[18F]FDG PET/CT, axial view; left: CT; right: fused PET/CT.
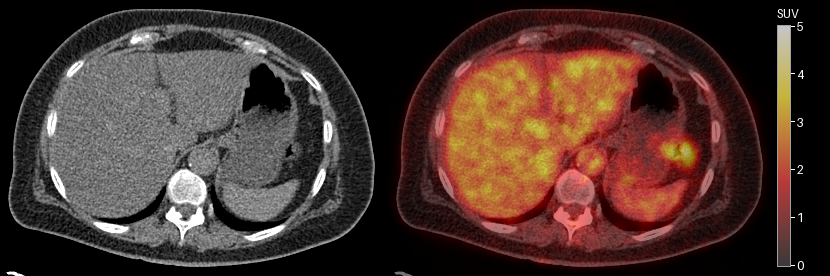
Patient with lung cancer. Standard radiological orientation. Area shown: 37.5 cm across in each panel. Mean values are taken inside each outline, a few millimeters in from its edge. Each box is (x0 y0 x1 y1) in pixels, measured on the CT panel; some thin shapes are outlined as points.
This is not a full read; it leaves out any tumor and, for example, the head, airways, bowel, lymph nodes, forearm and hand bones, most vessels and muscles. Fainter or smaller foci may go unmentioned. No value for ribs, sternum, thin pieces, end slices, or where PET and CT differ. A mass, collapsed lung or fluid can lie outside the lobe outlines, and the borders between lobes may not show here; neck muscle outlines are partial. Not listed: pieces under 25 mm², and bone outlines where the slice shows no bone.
Lower chest and upper abdomen.
The liver is at (53 50 258 217), SUVmean about 2.6. Left lower lobe: outline 211,190 221,208 237,221 269,226 237,229 227,225 214,211. Right lower lobe: (122 193 163 221). The spleen is at (222 179 300 221), SUVmean about 2.0. Stomach, (217 61 297 188), SUVmean about 0.9; within 1 cm of its outline or inside it: peak SUV 4.2 in this picture. Aorta (188 147 216 174): SUVmean about 2.4. Inferior vena cava: (167 142 178 152). Portal and splenic vein at (156 92 170 111). The left deep back muscles are at (187 226 233 248), SUVmean about 1.0. Right deep back muscles (134 221 178 241): SUVmean about 1.0. Vertebrae (parts of two levels) at (168 170 206 218) and (168 207 181 217) and (167 215 201 238). Right ribs at (68 61 83 75) and (48 112 55 132) and (50 167 64 197) and (94 222 127 232). Left ribs at (301 70 320 89) and (325 121 330 141) and (314 169 324 194) and (247 226 284 240).